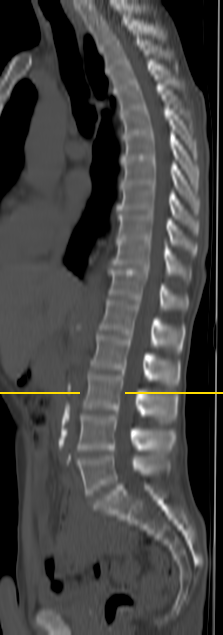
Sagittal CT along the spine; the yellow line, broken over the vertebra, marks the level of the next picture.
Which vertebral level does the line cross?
The line runs through the body of L3.
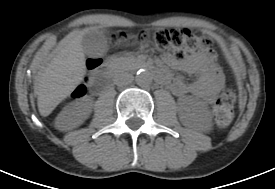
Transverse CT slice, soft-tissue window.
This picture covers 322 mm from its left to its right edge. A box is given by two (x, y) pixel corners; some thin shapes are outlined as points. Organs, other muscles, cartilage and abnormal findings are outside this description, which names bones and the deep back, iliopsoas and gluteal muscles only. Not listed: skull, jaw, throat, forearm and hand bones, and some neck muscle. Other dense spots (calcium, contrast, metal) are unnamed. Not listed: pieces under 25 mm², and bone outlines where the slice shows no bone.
| Structure | Location |
|---|---|
| L3 | outline (127, 89) (147, 92) (153, 105) (152, 120) (178, 135) (174, 136) (166, 131) (151, 135) (140, 131) (135, 139) (134, 163) (133, 138) (129, 132) (116, 135) (105, 131) (93, 138) (95, 133) (117, 120) (117, 99) |
| right rib 12 | (32, 118)-(40, 125) |
| left paraspinal muscles | (139, 135)-(192, 169) |
| right paraspinal muscles | (75, 135)-(130, 169) |
| left psoas muscle | (154, 90)-(176, 124) |
| right psoas muscle | (94, 90)-(114, 125) |